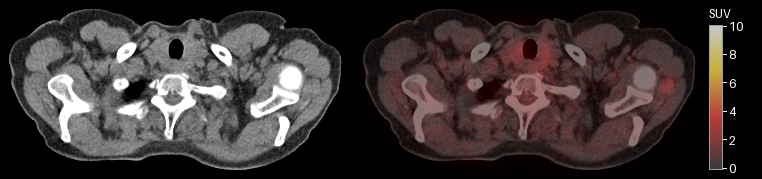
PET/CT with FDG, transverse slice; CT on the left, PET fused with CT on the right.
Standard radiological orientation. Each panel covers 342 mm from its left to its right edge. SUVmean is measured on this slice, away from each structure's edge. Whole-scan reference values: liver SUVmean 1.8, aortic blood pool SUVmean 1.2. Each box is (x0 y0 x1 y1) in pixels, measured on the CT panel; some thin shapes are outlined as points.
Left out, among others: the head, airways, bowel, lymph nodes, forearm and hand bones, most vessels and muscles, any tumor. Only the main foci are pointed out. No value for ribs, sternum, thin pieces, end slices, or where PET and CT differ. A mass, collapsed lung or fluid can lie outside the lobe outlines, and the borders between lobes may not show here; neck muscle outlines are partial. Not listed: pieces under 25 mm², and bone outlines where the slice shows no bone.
Lower neck and top of the chest.
Outlined structures:
Upper lobe of the right lung: (128 85 138 95)
Left lobe of the thyroid: (177 35 195 64)
Right lobe of the thyroid: (151 37 171 62); mean SUV 1.6, similar to the liver
Left paraspinal muscles: (177 112 201 137); mean SUV 0.9
Right paraspinal muscles: (140 110 164 134); mean SUV 0.6
Left clavicle: (211 44 231 66)
Right clavicle: (117 42 135 62)
Left humerus: (276 65 304 91); mean SUV 0.5
Left scapula: outline 275,85 299,92 295,102 280,109 289,126 278,145 275,144 280,126 277,116 273,113 256,116 250,109 253,103 270,97; mean SUV 0.8
Right scapula: outline 59,74 68,75 72,79 73,91 81,99 94,104 68,119 68,141 62,138 59,122 63,103 48,88 49,81; mean SUV 0.8
Vertebrae (parts of two levels): outline 166,75 181,76 185,88 196,99 174,119 170,138 165,135 165,113 151,99 159,96 166,104 176,105 185,96 178,92 159,94 160,81 and (137 107 147 117); mean SUV 1.3
Right ribs: (114 79 128 91) and (119 101 142 114)
Left rib: (193 86 225 98)